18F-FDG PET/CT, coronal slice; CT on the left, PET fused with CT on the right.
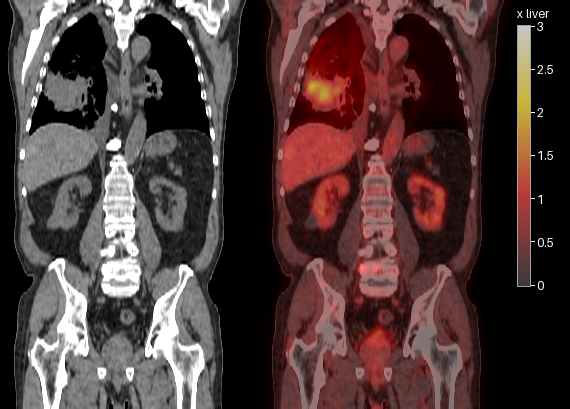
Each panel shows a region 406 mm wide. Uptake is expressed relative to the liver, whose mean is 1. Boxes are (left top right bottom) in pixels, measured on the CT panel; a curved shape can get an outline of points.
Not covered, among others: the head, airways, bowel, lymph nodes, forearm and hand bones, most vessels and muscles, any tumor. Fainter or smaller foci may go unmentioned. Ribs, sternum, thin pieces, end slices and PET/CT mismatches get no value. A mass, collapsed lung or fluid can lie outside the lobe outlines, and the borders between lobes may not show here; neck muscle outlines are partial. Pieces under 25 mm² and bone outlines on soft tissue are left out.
The plane lies in the middle of the trunk.
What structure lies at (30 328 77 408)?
Right femur, mean uptake 0.2 times the liver's.
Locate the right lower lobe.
Outline 40,97 46,106 50,103 50,108 52,109 49,112 50,116 54,116 55,112 56,116 59,116 60,112 62,112 63,116 71,116 72,112 74,112 74,115 80,119 80,127 74,121 45,121 44,124 37,124 30,133 34,112.
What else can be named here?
Liver: (24 122 97 193); mean uptake on this slice 1.0 times the whole liver's mean
Right gluteus minimus: outline 58,287 62,290 65,308 52,336 42,339 53,324 53,318 58,308
Left ribs: (135 12 144 18) and (172 22 180 30) and (187 41 193 49) and (195 56 200 65) and (198 75 202 80) and (201 91 205 99) and (206 106 211 118) and (210 128 213 139) and (214 156 217 164) and (212 190 215 196)
Sacrum: (102 284 137 296); mean uptake 0.6 times the liver's
Aorta: (124 109 146 164) and (131 34 150 65); mean uptake 0.8 times the liver's
Left gluteus medius: (183 278 208 339); mean uptake 0.4 times the liver's
Left inferior pubic (ischiopubic) ramus: (126 365 133 380)
Stomach: (145 131 176 155); mean uptake 0.5 times the liver's
Left iliopsoas: (152 272 178 299); mean uptake 0.3 times the liver's
Right iliopsoas: (66 265 87 292); mean uptake 0.4 times the liver's
Right kidney: (48 175 90 230); mean uptake 1.0 times the liver's
Left lower lobe: (145 72 208 136); mean uptake 0.2 times the liver's
Left kidney: (149 175 186 230); mean uptake 1.0 times the liver's
Pulmonary artery: (148 69 162 86)
Left humerus: (207 0 228 18); mean uptake 0.1 times the liver's
Right ribs: (97 0 100 2) and (106 9 112 15) and (68 19 76 27) and (52 37 58 46) and (44 53 48 61) and (40 69 44 77) and (37 84 41 93) and (31 97 36 105) and (26 119 30 130) and (20 150 23 158) and (23 187 25 196)
Left psoas: (136 200 159 274); mean uptake 0.3 times the liver's
Right gluteus medius: (29 272 56 342); mean uptake 0.4 times the liver's
Right psoas: (81 203 101 264); mean uptake 0.3 times the liver's
Left ilium and acetabulum: outline 180,265 187,265 192,274 187,278 185,286 179,293 175,303 174,321 178,333 175,336 168,336 167,333 164,336 160,336 159,339 151,343 151,349 154,350 156,355 145,355 146,343 153,324 154,306 157,300 164,297 165,293 172,290 178,283; mean uptake 0.3 times the liver's
Pancreas: (174 169 181 174)
Right inferior pubic (ischiopubic) ramus: (97 368 105 377)
Left gluteus minimus: (174 297 189 342)
Left upper lobe: (138 16 197 77); mean uptake 0.2 times the liver's
Vertebrae (parts of 10 levels): (103 0 121 5) and (130 0 148 8) and (113 6 136 30) and (116 28 131 46) and (116 156 121 158) and (108 162 131 180) and (104 181 133 199) and (103 206 133 221) and (105 225 134 243) and (127 244 137 255) and (101 247 114 255) and (123 259 127 261) and (102 262 140 280); mean uptake 0.6 times the liver's
Left femur: (154 334 203 408); mean uptake 0.2 times the liver's
Left clavicle: (176 0 191 5)
Right scapula: outline 45,0 66,0 66,8 63,11 59,11 58,15 50,18 47,24 44,25 38,46 31,56 22,80 31,31 40,27 40,12 42,3; mean uptake 0.4 times the liver's
Left scapula: (185 0 219 36); mean uptake 0.3 times the liver's
Urinary bladder: (113 334 123 339)
Right ilium and acetabulum: outline 56,259 63,259 64,277 78,293 82,293 86,303 84,318 88,347 86,355 82,355 81,352 75,352 78,346 76,336 73,336 72,333 59,333 57,330 61,318 65,314 67,300 56,272 53,268 49,268 51,262 55,262; mean uptake 0.4 times the liver's
Right upper lobe: (64 16 101 49) and (97 41 104 55)
A focus of increased uptake lies in the chest, right of the midline, at (49 81 80 102); peak uptake 2.1 times the liver's mean.